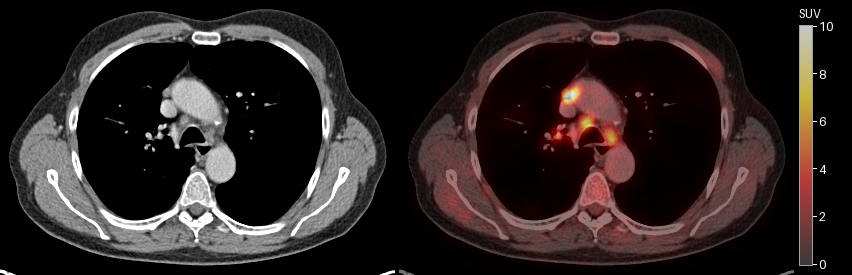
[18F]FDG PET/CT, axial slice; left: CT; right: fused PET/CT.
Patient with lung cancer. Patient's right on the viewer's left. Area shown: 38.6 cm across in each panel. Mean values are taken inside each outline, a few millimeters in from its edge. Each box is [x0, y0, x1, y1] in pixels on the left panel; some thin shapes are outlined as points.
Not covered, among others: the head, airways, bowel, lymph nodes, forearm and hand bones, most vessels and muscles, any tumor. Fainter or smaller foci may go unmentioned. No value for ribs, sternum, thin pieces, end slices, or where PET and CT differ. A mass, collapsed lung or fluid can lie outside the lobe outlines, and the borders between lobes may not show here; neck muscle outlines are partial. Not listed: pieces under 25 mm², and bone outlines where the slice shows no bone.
The slice passes through the chest.
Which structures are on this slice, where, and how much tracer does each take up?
Anatomy and uptake:
Left lower lobe: [216, 178, 296, 225]; SUVmean 0.2
Right lower lobe: [80, 135, 193, 219]; SUVmean 0.2
Left upper lobe: [191, 41, 321, 195]; SUVmean 0.3
Right upper lobe: [77, 44, 190, 182]; SUVmean 0.4
Aorta: [173, 80, 219, 123] and [205, 143, 236, 182]; SUVmean 1.7 away from the focus
Left deep back muscles: [200, 226, 235, 246]; SUVmean 1.4
Right deep back muscles: [157, 223, 190, 243]; SUVmean 0.8
Left scapula: outline 342,167 348,169 348,174 336,189 333,197 318,212 305,219 292,234 302,218 311,214 330,198 339,170
Right scapula: outline 51,169 57,174 57,185 61,193 77,211 95,222 106,238 101,236 91,222 77,214 65,203 48,180 47,172
Sternum: [192, 32, 219, 44]
Vertebrae (parts of two levels): [182, 172, 212, 206] and [180, 212, 190, 219] and [200, 213, 210, 219] and [179, 215, 212, 236]; SUVmean 2.5
Right ribs: [89, 44, 132, 82] and [69, 107, 78, 131] and [73, 152, 81, 180] and outline 178,202 179,210 153,228 114,225 102,211 122,220 141,221 172,210
Left ribs: [274, 43, 307, 68] and [322, 109, 329, 139] and [307, 169, 318, 197] and outline 212,203 223,214 246,226 282,225 275,231 261,234 238,233 212,212
There is a focus of increased uptake at the edge of the aorta (peak above SUV 10, the top of the scale), at [161, 86, 182, 105]. A focus of increased uptake lies in the chest, right of the midline, next to the aorta, at [154, 114, 195, 141]; peak SUV 8.1 in this picture. A focus of increased uptake lies in the chest, near the midline, next to the aorta, at [203, 128, 218, 145]; peak SUV 6.9 in this picture.